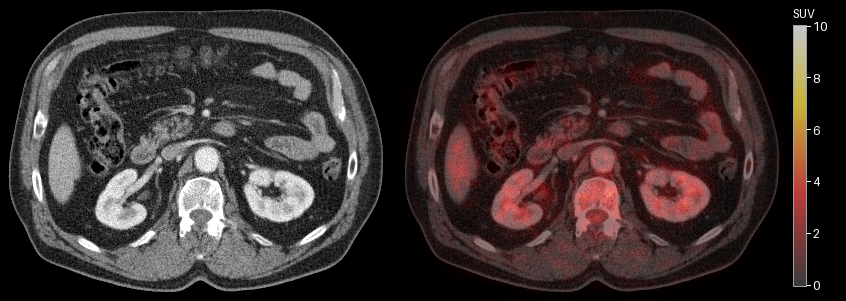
18F-FDG PET/CT, axial view; CT on the left, PET fused with CT on the right.
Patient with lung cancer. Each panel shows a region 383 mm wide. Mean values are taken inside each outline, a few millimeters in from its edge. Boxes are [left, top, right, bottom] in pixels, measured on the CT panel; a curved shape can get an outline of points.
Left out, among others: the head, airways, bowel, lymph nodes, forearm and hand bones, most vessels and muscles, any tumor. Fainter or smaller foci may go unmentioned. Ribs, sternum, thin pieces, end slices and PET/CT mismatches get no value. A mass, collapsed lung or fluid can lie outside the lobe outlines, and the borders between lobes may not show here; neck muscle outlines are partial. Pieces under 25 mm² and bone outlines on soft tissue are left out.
Abdominal level.
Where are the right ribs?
At [35, 112, 46, 133] and [33, 169, 41, 199] and [132, 231, 154, 245] and [78, 238, 98, 250].
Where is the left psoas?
At [229, 190, 235, 208].
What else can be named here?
Left kidney: [244, 169, 314, 222]; SUVmean about 2.6, above the liver
Left ribs: [347, 150, 355, 177] and [301, 226, 326, 243] and [255, 235, 271, 245]
Pancreas: [153, 117, 191, 143]; SUVmean about 1.4, below the liver
Aorta: [195, 146, 218, 171]; SUVmean about 1.8, similar to the liver
Liver: [48, 124, 80, 202]; SUVmean about 2.0
Right kidney: [95, 169, 146, 228]; SUVmean about 2.4, above the liver
Vertebrae (parts of two levels): [179, 177, 232, 237] and [209, 227, 214, 234]; SUVmean about 3.0
Left deep back muscles: [207, 231, 278, 274]; SUVmean about 0.7
Inferior vena cava: [161, 143, 183, 159]; SUVmean about 1.2, below the liver
Right deep back muscles: [119, 232, 194, 276]; SUVmean about 0.8